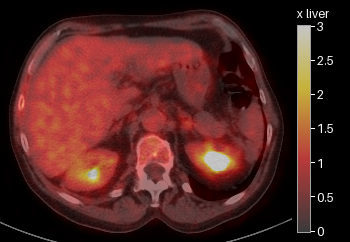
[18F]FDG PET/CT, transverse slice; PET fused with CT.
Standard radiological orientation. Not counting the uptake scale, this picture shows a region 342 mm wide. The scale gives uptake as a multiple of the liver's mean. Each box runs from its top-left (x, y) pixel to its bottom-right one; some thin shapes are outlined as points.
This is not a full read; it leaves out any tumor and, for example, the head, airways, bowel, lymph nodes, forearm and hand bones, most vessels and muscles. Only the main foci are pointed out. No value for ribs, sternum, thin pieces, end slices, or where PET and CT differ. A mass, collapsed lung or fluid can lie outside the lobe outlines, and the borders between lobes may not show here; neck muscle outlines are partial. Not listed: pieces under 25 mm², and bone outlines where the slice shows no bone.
Level of the lung bases and upper abdomen.
Left adrenal gland at (178, 108) to (191, 133). The right adrenal gland is at (107, 121) to (122, 137). Left kidney, (185, 143) to (236, 171), above 3 times the liver's mean, the top of the scale. Right kidney (64, 148) to (118, 190): mean uptake 1.4 times the liver's. The liver is at (24, 35) to (201, 176), mean uptake on this slice 1.0 times the whole liver's mean. Left lower lobe at outline (258, 162) (259, 165) (250, 182) (231, 196) (208, 199) (197, 194) (192, 188) (191, 181) (216, 193) (234, 190) (251, 175) and outline (234, 47) (239, 49) (243, 60) (251, 71) (257, 94) (252, 88) (253, 82) (251, 80) (249, 81) (240, 66) (239, 53). Pancreas at (212, 118) to (224, 134). Spleen, (240, 104) to (260, 135), mean uptake 0.7 times the liver's. The stomach is at (174, 60) to (210, 107), mean uptake 0.7 times the liver's. Aorta (141, 108) to (165, 130): mean uptake 0.9 times the liver's. Inferior vena cava at (112, 103) to (131, 117). Left deep back muscles (162, 190) to (213, 221): mean uptake 0.3 times the liver's. Right deep back muscles, (93, 194) to (147, 221), mean uptake 0.4 times the liver's. Vertebrae (parts of two levels), (133, 135) to (174, 191) and (142, 180) to (167, 206), mean uptake 1.1 times the liver's. The right ribs are at (18, 95) to (23, 109) and (21, 134) to (27, 152) and (110, 190) to (122, 196) and (58, 192) to (80, 203). Left ribs at (249, 63) to (256, 70) and (260, 90) to (265, 103) and (267, 124) to (271, 143) and (182, 183) to (191, 191) and (225, 192) to (244, 204).
On PET there is increased uptake at (201, 150) to (231, 171), in or next to the left kidney (peak above 3 times the liver's mean, the top of the scale). On PET there is increased uptake at (83, 168) to (98, 181), in or next to the right kidney (peak above 3 times the liver's mean, the top of the scale).